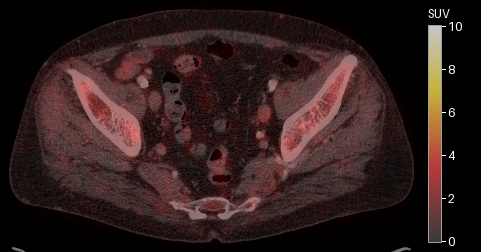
FDG PET/CT, axial slice; fused image.
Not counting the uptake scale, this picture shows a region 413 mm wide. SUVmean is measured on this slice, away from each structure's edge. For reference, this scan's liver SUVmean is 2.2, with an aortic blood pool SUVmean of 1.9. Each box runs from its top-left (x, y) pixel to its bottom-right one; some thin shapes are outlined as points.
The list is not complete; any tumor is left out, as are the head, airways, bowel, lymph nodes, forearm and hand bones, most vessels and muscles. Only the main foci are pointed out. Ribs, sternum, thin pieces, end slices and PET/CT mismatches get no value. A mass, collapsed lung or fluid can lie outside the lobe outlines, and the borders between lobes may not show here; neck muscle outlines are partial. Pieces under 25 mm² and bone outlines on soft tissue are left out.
Pelvis.
Anatomy and uptake:
- Left iliac artery: (268, 79) to (276, 90)
- Right external iliac artery: (137, 76) to (147, 86)
- Left external iliac vein: (257, 104) to (270, 121)
- Right iliac vein: (148, 91) to (161, 109)
- Left gluteus maximus: outline (357, 159) (363, 161) (364, 173) (360, 183) (352, 189) (308, 201) (270, 217) (260, 215) (260, 208) (304, 179); SUVmean 0.6
- Right gluteus maximus: outline (47, 156) (135, 182) (161, 199) (172, 211) (172, 217) (156, 220) (130, 207) (71, 189) (51, 177) (45, 166); SUVmean 0.7
- Left gluteus medius: outline (370, 88) (375, 88) (378, 93) (378, 112) (375, 136) (369, 147) (312, 169) (302, 169) (305, 159) (317, 145) (353, 120) (361, 107) (362, 97); SUVmean 0.8
- Right gluteus medius: (39, 91) to (98, 158) and (110, 161) to (121, 167); SUVmean 0.9
- Left gluteus minimus: outline (354, 70) (363, 74) (366, 89) (349, 120) (320, 140) (311, 140) (341, 109) (347, 95) (348, 79); SUVmean 0.9
- Right gluteus minimus: outline (57, 79) (67, 81) (79, 110) (115, 149) (94, 143) (74, 126) (57, 96); SUVmean 1.0
- Left iliopsoas: (273, 57) to (340, 115); SUVmean 1.0
- Right iliopsoas: outline (80, 65) (104, 73) (120, 84) (138, 88) (144, 97) (143, 109) (138, 113) (128, 112) (80, 73); SUVmean 0.9
- Left ilium: outline (350, 54) (355, 56) (356, 64) (350, 71) (338, 110) (287, 166) (280, 161) (280, 137) (285, 121) (316, 95) (342, 59); SUVmean 2.0
- Right ilium: outline (67, 68) (86, 76) (114, 104) (135, 117) (139, 127) (136, 155) (123, 152) (90, 120); SUVmean 1.9
- Sacrum: (170, 198) to (259, 218); SUVmean 1.1